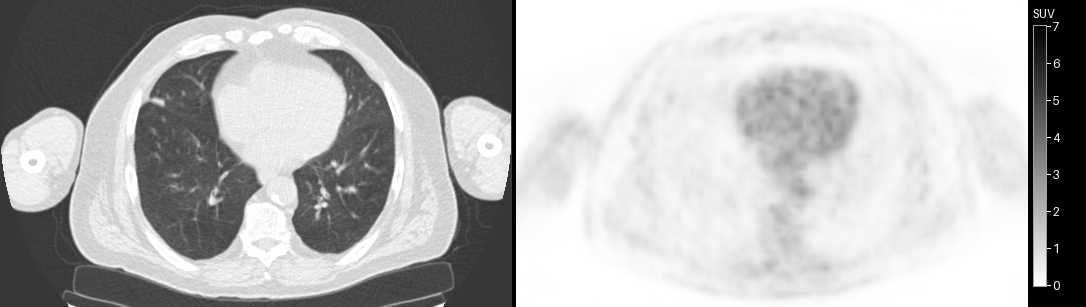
PET/CT with FDG, transverse slice (lung window); left: CT; right: PET, darker meaning more uptake.
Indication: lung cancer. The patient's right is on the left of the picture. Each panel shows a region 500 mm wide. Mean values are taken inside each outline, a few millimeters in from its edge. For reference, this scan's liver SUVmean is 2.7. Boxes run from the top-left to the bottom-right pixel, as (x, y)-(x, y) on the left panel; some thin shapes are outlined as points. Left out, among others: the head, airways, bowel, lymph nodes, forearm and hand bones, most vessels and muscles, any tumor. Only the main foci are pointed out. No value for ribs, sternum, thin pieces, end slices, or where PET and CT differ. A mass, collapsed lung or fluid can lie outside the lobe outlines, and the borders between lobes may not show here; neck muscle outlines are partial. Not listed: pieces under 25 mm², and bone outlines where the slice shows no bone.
The slice passes through the chest.
| Structure | Location | Uptake |
|---|---|---|
| left lower lobe | (292, 120)-(394, 253) | SUVmean 0.5, well below the liver |
| right lower lobe | (134, 108)-(260, 260) | SUVmean 0.4, well below the liver |
| right middle lobe | (141, 50)-(236, 132) | SUVmean 0.5, well below the liver |
| left upper lobe | outline (312, 50) (340, 50) (350, 54) (379, 85) (393, 119) (361, 124) (337, 138) (348, 113) (348, 91) (331, 65) (312, 55) (309, 52) | SUVmean 0.4, well below the liver |
| myocardium | outline (317, 71) (333, 74) (342, 82) (347, 91) (347, 113) (328, 149) (311, 158) (300, 158) (297, 154) (322, 140) (337, 118) (340, 94) (335, 85) (328, 79) (314, 79) (300, 91) (293, 106) (281, 113) (271, 126) (269, 116) (297, 82) | SUVmean 2.1, below the liver |
| left atrium | (244, 130)-(297, 167) | SUVmean 2.0, below the liver |
| right atrium | (215, 85)-(267, 143) | SUVmean 2.0, below the liver |
| left ventricle | (272, 80)-(339, 152) | SUVmean 2.2, below the liver |
| right ventricle | (244, 64)-(316, 118) | SUVmean 1.9, below the liver |
| aorta | (268, 176)-(296, 204) | SUVmean 1.9, below the liver |
| left deep back muscles | (274, 259)-(319, 280) | SUVmean 1.1 |
| right deep back muscles | (217, 259)-(262, 280) | SUVmean 1.2 |
| left humerus | (477, 134)-(501, 156) | SUVmean 0.7 |
| right humerus | (20, 150)-(45, 172) | SUVmean 0.9 |
| sternum | (247, 31)-(271, 43) | - |
| vertebra | (244, 205)-(288, 265) | SUVmean 1.3 |
| right ribs | (127, 93)-(140, 136) and (126, 167)-(136, 203) and outline (147, 233) (166, 250) (197, 269) (183, 269) (175, 266) (158, 252) and (241, 234)-(248, 248) | - |
| left ribs | (386, 88)-(402, 130) and (392, 160)-(402, 199) and outline (375, 233) (376, 236) (370, 246) (357, 258) (348, 263) (337, 264) (340, 259) (347, 256) (358, 245) (364, 244) | - |